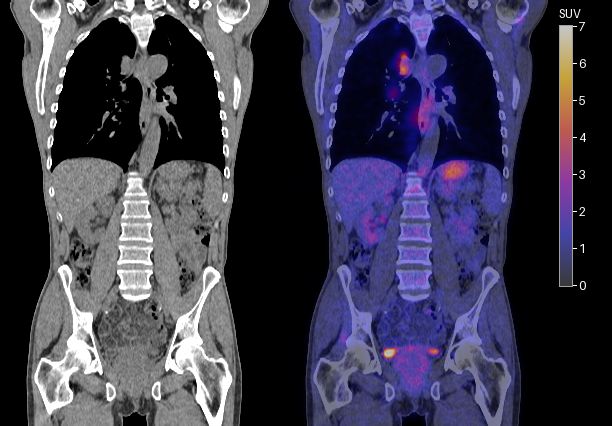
[18F]FDG PET/CT, coronal reformat; CT on the left, PET fused with CT on the right.
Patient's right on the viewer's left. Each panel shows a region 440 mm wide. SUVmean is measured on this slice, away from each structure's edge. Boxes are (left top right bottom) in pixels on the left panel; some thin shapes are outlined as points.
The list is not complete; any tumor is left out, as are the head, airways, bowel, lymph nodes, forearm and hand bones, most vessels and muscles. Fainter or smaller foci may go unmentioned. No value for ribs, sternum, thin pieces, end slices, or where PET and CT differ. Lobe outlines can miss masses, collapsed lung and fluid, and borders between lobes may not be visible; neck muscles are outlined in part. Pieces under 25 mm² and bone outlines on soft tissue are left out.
The plane lies in the middle of the trunk.
Left adrenal gland at (156 176 162 192). Right adrenal gland: (114 180 119 189). Urinary bladder (105 347 158 357): peak above SUV 7, the top of the scale. Left kidney at (179 206 197 224). Right kidney, (75 205 101 243) and (96 195 114 211), SUVmean 1.9, above the liver. Liver (52 158 119 232): SUVmean 1.6. Left lower lobe, (154 79 223 172) and (158 90 162 100) and (166 107 169 112), SUVmean 0.4, well below the liver. The right lower lobe is at (51 81 140 170) and (136 133 139 142), SUVmean 0.4, well below the liver. Left upper lobe (148 15 215 85): SUVmean 0.4, well below the liver. Right upper lobe (59 19 134 97): SUVmean 0.5, well below the liver. The spleen is at (202 163 222 215) and (171 180 195 194), SUVmean 1.3, below the liver. The stomach is at (159 161 190 179), SUVmean 3.5, well above the liver. Aorta, (139 116 161 174) and (146 56 166 80), SUVmean 1.0, below the liver. Left iliac vein, (151 291 168 316), SUVmean 1.0, below the liver. The right iliac vein is at (106 287 117 307). Pulmonary artery at (168 86 176 98). Left gluteus medius, (209 283 230 352), SUVmean 0.8. Right gluteus medius (34 276 62 359): SUVmean 0.8. Left gluteus minimus, (198 302 216 356), SUVmean 0.9. Right gluteus minimus outline 64,302 67,302 72,315 72,331 59,352 54,356 45,357 59,341 64,320: SUVmean 1.4. Left iliopsoas outline 151,205 156,206 169,249 176,263 179,296 181,297 190,288 195,278 200,278 202,281 202,288 197,299 194,300 188,311 179,316 170,311 156,279 153,256 155,240 152,235 154,216 151,213: SUVmean 0.7. Right iliopsoas, outline 116,205 119,205 119,215 117,216 119,235 117,236 117,258 115,259 114,275 101,297 98,307 94,311 81,309 74,299 71,285 76,276 78,286 81,289 90,288 92,284 91,266 95,260 99,240 104,234 104,229, SUVmean 0.8. Left ilium and acetabulum, outline 207,266 212,266 218,272 219,277 206,293 198,313 197,333 201,342 199,346 185,346 176,353 176,356 175,354 173,355 172,357 175,360 176,358 176,363 180,366 181,371 177,372 172,369 165,371 165,362 174,337 177,319 183,313 188,312 198,301 203,288 203,272, SUVmean 0.9. Left inferior pubic (ischiopubic) ramus and ischium, (151 381 159 399), SUVmean 0.9. Right ilium and acetabulum, outline 61,265 67,265 70,268 70,275 72,276 70,292 76,305 84,312 91,313 90,331 98,361 100,362 101,374 85,371 89,358 80,348 70,348 67,342 73,333 73,312 59,273 59,266, SUVmean 0.8. Right inferior pubic (ischiopubic) ramus and ischium (105 383 115 401): SUVmean 0.9. The sacrum is at (122 293 148 301). Left clavicle at (189 0 197 8). Right clavicle, (73 0 84 10), SUVmean 0.8. Left femur, (175 343 231 425), SUVmean 0.4. Right femur (34 345 90 414): SUVmean 0.4. The left humerus is at (216 0 248 23), SUVmean 0.5. Right humerus (30 0 59 22): SUVmean 0.3. Left scapula (234 77 239 108) and (218 19 232 33) and (203 0 210 8): SUVmean 0.8. Right scapula outline 57,19 59,19 58,27 53,36 45,69 42,90 44,110 40,113 37,110 35,84 43,53 41,23 53,23 and (67 4 75 14): SUVmean 1.0. Vertebrae (parts of 11 levels) (125 0 133 3) and (144 0 150 3) and (145 0 164 8) and (114 2 133 10) and (130 15 152 31) and (135 30 150 44) and (140 45 145 48) and (129 173 135 174) and (124 178 145 194) and (121 201 150 217) and (120 223 151 241) and (118 246 151 264) and (118 270 151 288): SUVmean 1.6. Right ribs: (120 17 128 22) and (76 32 88 42) and (66 51 72 59) and (59 68 65 76) and (55 84 61 93) and (51 103 56 112) and (50 120 56 128) and (47 135 51 147) and (47 156 51 168) and (49 186 53 194) and (57 212 61 220). Left ribs: (167 6 173 12) and (154 11 162 16) and (189 30 200 40) and (207 51 212 59) and (213 71 219 82) and (218 92 223 100) and (220 111 225 119) and (222 128 226 138) and (223 145 227 155) and (224 167 228 177) and (223 193 226 200).
On PET there is increased uptake at (104 349 115 357) and (151 349 158 352), in or next to the urinary bladder (highest among them: peak above SUV 7, the top of the scale).
There is a focus of increased uptake in the right lung field, in or next to the right upper lobe (peak SUV 5.0 in this picture), at (117 51 129 76). Focal uptake in the right lung field, at (112 90 115 95): peak SUV 2.6 in this picture.